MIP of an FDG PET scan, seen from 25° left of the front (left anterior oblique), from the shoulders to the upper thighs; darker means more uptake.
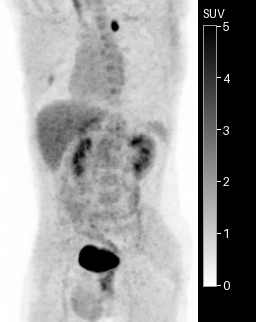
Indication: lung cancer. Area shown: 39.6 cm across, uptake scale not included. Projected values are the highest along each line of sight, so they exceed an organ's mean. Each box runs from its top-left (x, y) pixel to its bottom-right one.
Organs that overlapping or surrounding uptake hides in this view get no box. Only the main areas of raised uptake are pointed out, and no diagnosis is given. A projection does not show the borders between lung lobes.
Organs that stand out:
- Liver: (33, 102) to (115, 187); projected value about SUV 2.4
- Spleen: (134, 117) to (168, 150); projected value about SUV 1.6
- Left kidney: (124, 131) to (159, 184); peak over SUV 5, where the scale ends
- Right kidney: (63, 135) to (94, 192); peak over SUV 5, where the scale ends
- Urinary bladder: (76, 245) to (121, 276); peak over SUV 5, where the scale ends
There is a focus of increased uptake in the left lung field, in or next to the left upper lobe (peak over SUV 5, where the scale ends), at (109, 20) to (119, 31). There is a focus of increased uptake in the lower neck, right of the midline (peak SUV 3.4 in this picture), at (72, 0) to (80, 9).